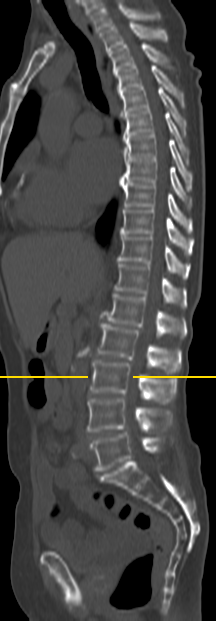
Sagittal CT along the spine; the yellow line, broken over the vertebra, marks the level of the next picture.
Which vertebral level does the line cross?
The line crosses the L3 vertebral body.
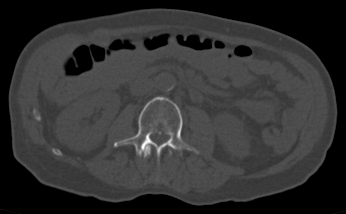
Transverse CT slice, bone window.
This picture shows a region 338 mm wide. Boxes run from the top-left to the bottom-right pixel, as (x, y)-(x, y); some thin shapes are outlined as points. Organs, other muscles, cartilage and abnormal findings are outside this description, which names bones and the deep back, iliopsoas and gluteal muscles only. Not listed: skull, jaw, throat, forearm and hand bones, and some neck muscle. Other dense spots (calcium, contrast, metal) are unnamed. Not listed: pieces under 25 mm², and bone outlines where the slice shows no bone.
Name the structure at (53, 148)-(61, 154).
Right rib 12.
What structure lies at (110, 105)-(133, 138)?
Right psoas muscle.
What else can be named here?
Left psoas muscle: (188, 107)-(213, 150)
L3: (114, 98)-(195, 157)
Right rib 11: (34, 108)-(39, 120)
Right paraspinal muscles: (93, 150)-(153, 187)
Part of L2: (145, 145)-(150, 155)
Left paraspinal muscles: (163, 155)-(221, 191)